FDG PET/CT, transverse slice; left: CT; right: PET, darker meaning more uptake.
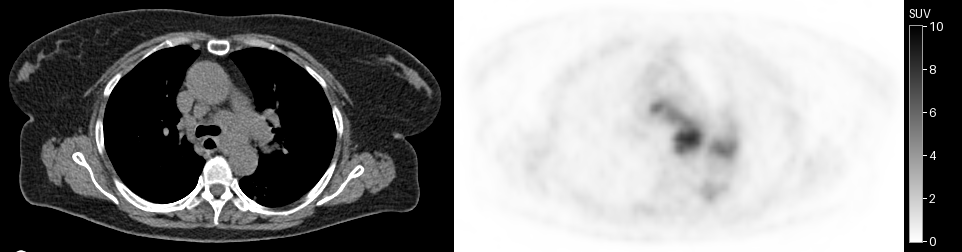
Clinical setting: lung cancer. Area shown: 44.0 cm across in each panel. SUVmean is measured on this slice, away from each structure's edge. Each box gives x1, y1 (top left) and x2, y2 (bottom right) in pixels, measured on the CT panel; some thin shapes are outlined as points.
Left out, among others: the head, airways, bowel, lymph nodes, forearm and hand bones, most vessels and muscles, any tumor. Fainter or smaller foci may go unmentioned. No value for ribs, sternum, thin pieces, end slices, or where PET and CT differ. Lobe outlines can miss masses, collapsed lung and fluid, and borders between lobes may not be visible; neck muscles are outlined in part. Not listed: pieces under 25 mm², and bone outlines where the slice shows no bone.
The slice passes through the chest.
On this slice:
Left lower lobe: x1=240 y1=169 x2=302 y2=206
Left upper lobe: x1=231 y1=48 x2=334 y2=192; SUVmean 0.6
Right upper lobe: x1=103 y1=45 x2=203 y2=203; SUVmean 0.6
Aorta: x1=187 y1=61 x2=230 y2=104 and x1=224 y1=131 x2=257 y2=175; SUVmean 1.6 outside the focus
Pulmonary artery: x1=234 y1=96 x2=265 y2=140; SUVmean 2.0
Left deep back muscles: x1=221 y1=204 x2=251 y2=223; SUVmean 1.1
Right deep back muscles: x1=183 y1=204 x2=213 y2=221; SUVmean 1.4
Left scapula: x1=319 y1=166 x2=363 y2=203
Right scapula: x1=73 y1=152 x2=116 y2=201
Sternum: x1=207 y1=40 x2=229 y2=54
Vertebrae (parts of two levels): x1=204 y1=158 x2=231 y2=184 and x1=201 y1=182 x2=211 y2=198 and x1=221 y1=188 x2=231 y2=197 and x1=207 y1=199 x2=226 y2=223 and x1=187 y1=199 x2=199 y2=207 and x1=235 y1=199 x2=245 y2=209
Right ribs: x1=143 y1=41 x2=173 y2=58 and x1=104 y1=75 x2=119 y2=95 and x1=97 y1=122 x2=103 y2=154 and outline 200,177 203,181 201,190 184,207 173,211 141,209 124,197 115,181 143,201 170,204 187,196
Left ribs: x1=308 y1=67 x2=325 y2=86 and x1=334 y1=108 x2=342 y2=137 and outline 332,165 330,177 319,194 305,206 288,214 253,211 231,187 235,180 240,190 256,204 272,212 286,212 306,200
A focus of increased uptake lies at the edge of the aorta, at x1=195 y1=102 x2=249 y2=154; peak SUV 8.2 in this picture. There is a focus of increased uptake in the chest, left of the midline, next to the aorta (peak SUV 5.6 in this picture), at x1=257 y1=136 x2=283 y2=160. Focal uptake in the left lung field, in or next to the left lower lobe, at x1=254 y1=190 x2=260 y2=198: peak SUV 3.5 in this picture.